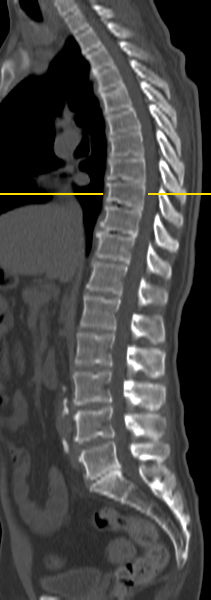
The yellow line on this side view shows where the following axial slice lies.
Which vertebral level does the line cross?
The line runs through the body of T9.
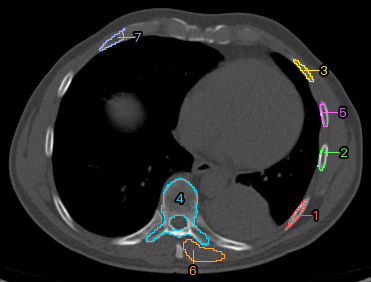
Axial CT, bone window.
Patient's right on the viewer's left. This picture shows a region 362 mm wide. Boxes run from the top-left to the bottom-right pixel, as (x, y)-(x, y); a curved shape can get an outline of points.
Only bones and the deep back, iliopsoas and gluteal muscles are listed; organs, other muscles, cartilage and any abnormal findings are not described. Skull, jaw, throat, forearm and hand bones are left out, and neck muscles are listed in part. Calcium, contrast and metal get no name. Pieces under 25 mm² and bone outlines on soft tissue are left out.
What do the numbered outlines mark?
1: left 8th rib
2: left 7th rib
3: left 5th rib
4: T9 vertebra
5: left 6th rib
6: left deep back muscles
7: right 5th rib
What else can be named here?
Part of T8: (175, 244)-(182, 257)
Left 9th rib: (209, 231)-(248, 250) and (197, 216)-(207, 229)
Right 6th rib: (57, 71)-(71, 96)
Right 7th rib: (45, 128)-(51, 156)
Right 8th rib: (54, 196)-(76, 230)
Right 9th rib: outline (157, 211) (161, 215) (161, 222) (141, 241) (133, 244) (114, 243) (145, 227)
Sternum: (188, 26)-(213, 41)
Right deep back muscles: (137, 237)-(173, 258)